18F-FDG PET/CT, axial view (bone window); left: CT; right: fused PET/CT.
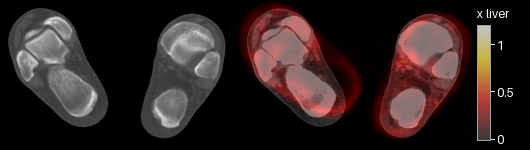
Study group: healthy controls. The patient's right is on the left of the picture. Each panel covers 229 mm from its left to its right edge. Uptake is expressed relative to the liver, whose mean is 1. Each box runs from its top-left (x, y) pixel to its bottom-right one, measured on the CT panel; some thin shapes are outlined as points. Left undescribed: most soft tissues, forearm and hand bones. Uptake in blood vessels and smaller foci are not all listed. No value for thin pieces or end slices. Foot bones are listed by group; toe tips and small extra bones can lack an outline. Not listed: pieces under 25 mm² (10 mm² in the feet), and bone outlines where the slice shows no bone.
Ankle or foot level.
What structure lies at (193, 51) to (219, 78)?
Left fibula, mean uptake 0.1 times the liver's.
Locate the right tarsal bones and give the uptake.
At (23, 26) to (96, 117); mean uptake 0.2 times the liver's.
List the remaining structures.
Left tibia: (160, 21) to (214, 67); mean uptake 0.1 times the liver's
Right fibula: (16, 49) to (39, 80); mean uptake 0.2 times the liver's
Left tarsal bones: (152, 88) to (186, 127) and (178, 47) to (188, 55) and (173, 61) to (187, 68); mean uptake 0.1 times the liver's
Right tibia: (24, 16) to (71, 41); mean uptake 0.3 times the liver's